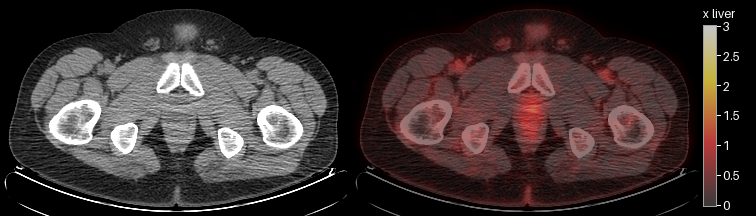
[18F]FDG PET/CT, transverse slice; CT on the left, PET fused with CT on the right.
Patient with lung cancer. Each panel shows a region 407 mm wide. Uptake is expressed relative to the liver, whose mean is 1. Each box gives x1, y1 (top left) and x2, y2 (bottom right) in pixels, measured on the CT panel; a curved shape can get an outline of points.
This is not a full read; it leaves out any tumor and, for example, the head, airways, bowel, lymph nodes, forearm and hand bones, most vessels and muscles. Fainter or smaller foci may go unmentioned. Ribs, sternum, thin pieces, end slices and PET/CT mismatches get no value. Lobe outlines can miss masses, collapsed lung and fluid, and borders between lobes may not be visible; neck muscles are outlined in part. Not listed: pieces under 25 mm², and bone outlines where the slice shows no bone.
The slice passes through the pelvis.
| Structure | Location | Uptake |
|---|---|---|
| left gluteus maximus | x1=197 y1=153 x2=296 y2=181 | mean uptake 0.2 times the liver's |
| right gluteus maximus | x1=69 y1=149 x2=156 y2=177 | mean uptake 0.3 times the liver's |
| left iliopsoas | x1=262 y1=88 x2=273 y2=103 | - |
| right iliopsoas | x1=84 y1=77 x2=99 y2=95 | mean uptake 0.3 times the liver's |
| left ischium | x1=218 y1=127 x2=242 y2=157 | mean uptake 0.4 times the liver's |
| left pubic bone | x1=181 y1=62 x2=202 y2=97 | mean uptake 0.5 times the liver's |
| right ischium | x1=111 y1=123 x2=137 y2=153 | mean uptake 0.5 times the liver's |
| right pubic bone | x1=157 y1=63 x2=179 y2=92 | mean uptake 0.6 times the liver's |
| left femur | x1=257 y1=105 x2=303 y2=148 | mean uptake 0.3 times the liver's |
| right femur | x1=50 y1=99 x2=101 y2=144 | mean uptake 0.3 times the liver's |